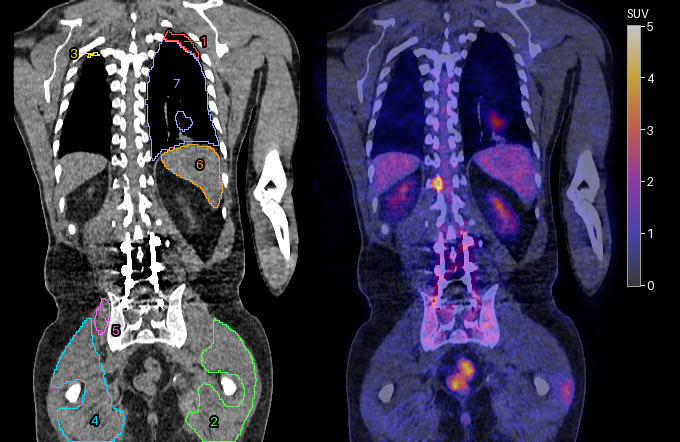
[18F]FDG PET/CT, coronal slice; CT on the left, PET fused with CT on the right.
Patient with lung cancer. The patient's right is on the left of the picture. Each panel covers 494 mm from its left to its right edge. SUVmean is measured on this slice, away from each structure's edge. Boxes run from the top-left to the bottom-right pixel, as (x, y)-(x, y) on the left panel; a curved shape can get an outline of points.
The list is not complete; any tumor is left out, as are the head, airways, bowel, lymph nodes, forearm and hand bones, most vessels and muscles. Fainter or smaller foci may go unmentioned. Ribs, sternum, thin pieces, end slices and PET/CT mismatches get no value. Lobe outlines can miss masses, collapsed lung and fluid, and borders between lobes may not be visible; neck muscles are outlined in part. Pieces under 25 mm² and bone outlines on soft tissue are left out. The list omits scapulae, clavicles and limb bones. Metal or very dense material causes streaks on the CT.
The plane lies in the back part of the trunk.
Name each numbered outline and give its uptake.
1: left upper lobe
2: left gluteus maximus, SUVmean about 0.7
3: right upper lobe
4: right gluteus maximus, SUVmean about 0.6
5: right gluteus medius, SUVmean about 0.7
6: spleen, SUVmean about 1.7, similar to the liver
7: left lower lobe, SUVmean about 0.5, well below the liver
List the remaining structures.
Left kidney: outline (178, 199) (181, 199) (185, 205) (188, 206) (190, 213) (193, 215) (193, 226) (191, 226) (188, 217) (183, 213) (184, 204) (180, 203)
Right kidney: (86, 187)-(94, 198)
Liver: (60, 152)-(106, 194); SUVmean about 1.7
Right lower lobe: (58, 56)-(111, 156); SUVmean about 0.6, well below the liver
Left deep back muscles: (136, 2)-(156, 48) and (164, 249)-(182, 276) and (153, 313)-(160, 317); SUVmean about 0.5
Right deep back muscles: (110, 9)-(130, 50) and (103, 243)-(119, 261) and (127, 309)-(138, 321) and (102, 273)-(110, 280) and (117, 228)-(123, 233); SUVmean about 0.6
Left gluteus medius: (183, 288)-(210, 338); SUVmean about 0.6
Left hip bone: (167, 285)-(185, 345) and (173, 376)-(175, 379); SUVmean about 1.7
Right hip bone: (107, 292)-(124, 349); SUVmean about 1.7
Sacrum: (135, 320)-(173, 345) and outline (139, 318) (141, 318) (141, 321) (137, 329) (129, 331) (132, 342) (119, 349) (118, 337) (120, 333) (126, 329) (126, 324) (135, 324) and (140, 307)-(148, 314); SUVmean about 1.6
Vertebrae (parts of 14 levels): (131, 13)-(135, 21) and (131, 28)-(134, 38) and (145, 34)-(152, 42) and (128, 41)-(136, 51) and (114, 51)-(146, 66) and (133, 64)-(139, 76) and (118, 66)-(127, 78) and (121, 84)-(124, 95) and (134, 84)-(139, 98) and (120, 101)-(124, 113) and (133, 101)-(139, 115) and (120, 118)-(125, 130) and (133, 118)-(141, 132) and (120, 137)-(125, 149) and (135, 137)-(141, 149) and (120, 154)-(125, 166) and (137, 154)-(143, 166) and (122, 176)-(127, 190) and (140, 176)-(144, 186) and (118, 195)-(131, 222) and (140, 197)-(150, 220) and (144, 214)-(149, 224) and (123, 217)-(127, 226) and (156, 219)-(160, 224) and (112, 221)-(114, 226) and (133, 225)-(141, 239) and (165, 242)-(168, 246) and (137, 247)-(141, 259); SUVmean about 1.2 outside the focus
Right ribs: outline (98, 37) (103, 37) (103, 42) (100, 42) (89, 50) (84, 51) (73, 63) (73, 58) (76, 52) (90, 45) and (101, 49)-(113, 57) and (106, 64)-(116, 74) and (67, 69)-(75, 80) and (111, 81)-(119, 91) and (64, 84)-(72, 95) and (112, 97)-(119, 108) and (59, 101)-(67, 113) and (113, 114)-(119, 123) and (56, 120)-(61, 130) and (112, 133)-(118, 143) and (53, 140)-(57, 154) and (112, 155)-(118, 164) and (56, 165)-(59, 181) and (113, 180)-(118, 188) and (59, 199)-(63, 211) and (68, 225)-(73, 233)
Left ribs: (161, 21)-(170, 25) and (190, 34)-(201, 46) and (154, 34)-(161, 40) and (148, 51)-(153, 57) and (202, 54)-(210, 65) and (141, 67)-(147, 74) and (206, 71)-(213, 81) and (139, 81)-(144, 91) and (208, 86)-(214, 98) and (139, 97)-(143, 108) and (208, 103)-(216, 113) and (140, 112)-(143, 123) and (213, 118)-(221, 132) and (142, 131)-(147, 141) and (220, 142)-(226, 158) and (144, 152)-(149, 162) and (223, 174)-(227, 186) and (147, 178)-(152, 184) and (223, 208)-(226, 216)
Focal uptake at the edge of the spine, at (120, 178)-(127, 188): peak SUV 4.8 in this picture. A focus of increased uptake lies in the left lung field, in or next to the left lower lobe, at (180, 114)-(188, 126); peak SUV 3.2 in this picture. At the edge of a vertebra, degenerative change or muscle can take up FDG; infection, inflammation or a tumor can look the same.
Further areas of uptake in the abdomen or pelvis: (151, 363)-(157, 372); peak SUV 4.5 in this picture.